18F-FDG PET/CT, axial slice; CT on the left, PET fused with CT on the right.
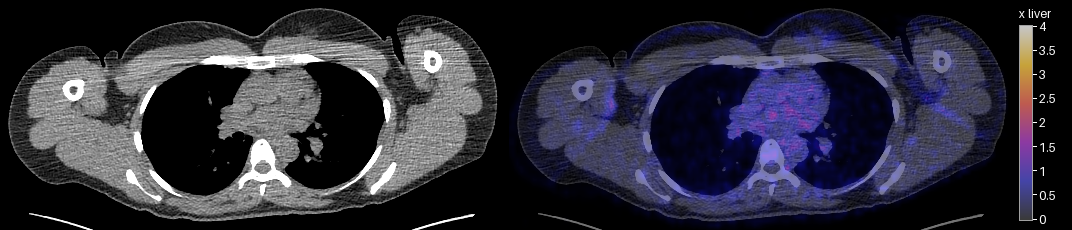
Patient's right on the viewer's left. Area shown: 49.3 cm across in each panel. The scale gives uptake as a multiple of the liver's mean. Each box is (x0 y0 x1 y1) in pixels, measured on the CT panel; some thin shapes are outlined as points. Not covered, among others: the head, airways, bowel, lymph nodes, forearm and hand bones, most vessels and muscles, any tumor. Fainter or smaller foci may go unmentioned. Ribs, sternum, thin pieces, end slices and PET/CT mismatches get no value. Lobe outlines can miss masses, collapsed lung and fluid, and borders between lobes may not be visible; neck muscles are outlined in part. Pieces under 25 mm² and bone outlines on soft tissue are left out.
Chest.
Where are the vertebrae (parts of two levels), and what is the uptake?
Outline 259,140 269,144 273,168 287,177 289,185 274,177 248,179 239,188 240,178 251,170 266,175 273,169 264,159 255,165 251,163 251,150 and (260 184 264 192); about 0.8 x liver.
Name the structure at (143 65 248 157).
Upper lobe of the right lung, about 0.2 x liver.
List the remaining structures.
Right ventricular outflow tract where it becomes the main pulmonary artery: (277 72 307 100)
Left ribs: (306 55 321 62) and (359 70 376 86) and (384 100 389 120) and (342 146 380 188)
Right ribs: (202 56 215 63) and (140 86 155 112) and (134 132 141 151) and (150 170 179 196)
Right humerus: (63 79 83 100); about 0.4 x liver
Lower lobe of the left lung: (286 145 373 188); about 0.3 x liver
Right paraspinal muscles: (231 181 258 202); about 0.4 x liver
Left atrium: (254 110 284 129)
Right scapula: (126 170 160 200)
Aorta: (249 82 274 104) and (277 140 299 162); about 0.8 x liver
Left scapula: (370 163 395 193)
Pulmonary artery: (222 121 241 132) and (314 143 323 151)
Left humerus: (423 51 441 72); about 0.3 x liver
Upper lobe of the left lung: (306 63 383 148); about 0.2 x liver
Lower lobe of the right lung: (149 137 251 194); about 0.2 x liver
Sternum: (243 56 278 68)
Left paraspinal muscles: (267 181 296 200); about 0.3 x liver